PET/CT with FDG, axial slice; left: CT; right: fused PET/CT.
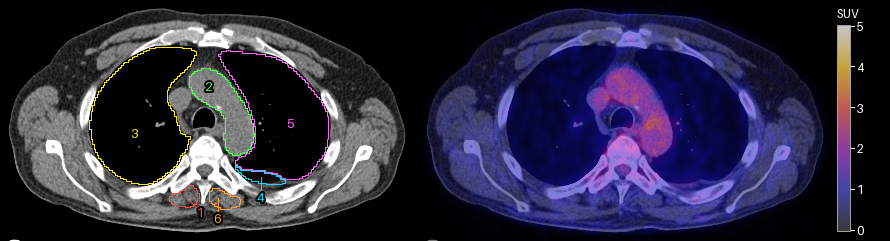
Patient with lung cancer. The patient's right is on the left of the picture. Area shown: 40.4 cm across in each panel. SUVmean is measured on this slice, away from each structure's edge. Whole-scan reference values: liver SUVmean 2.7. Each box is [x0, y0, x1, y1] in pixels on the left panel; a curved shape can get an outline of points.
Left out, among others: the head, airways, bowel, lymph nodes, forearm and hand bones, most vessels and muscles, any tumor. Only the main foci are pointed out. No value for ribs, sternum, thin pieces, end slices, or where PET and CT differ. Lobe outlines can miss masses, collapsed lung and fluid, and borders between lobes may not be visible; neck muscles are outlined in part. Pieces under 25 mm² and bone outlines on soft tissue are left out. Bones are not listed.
The slice passes through the chest.
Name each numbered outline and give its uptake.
1: right deep back muscles, SUVmean 0.9
2: aorta, SUVmean 2.1, below the liver
3: right upper lobe, SUVmean 0.6, well below the liver
4: left lower lobe
5: left upper lobe, SUVmean 0.6, well below the liver
6: left deep back muscles, SUVmean 0.8